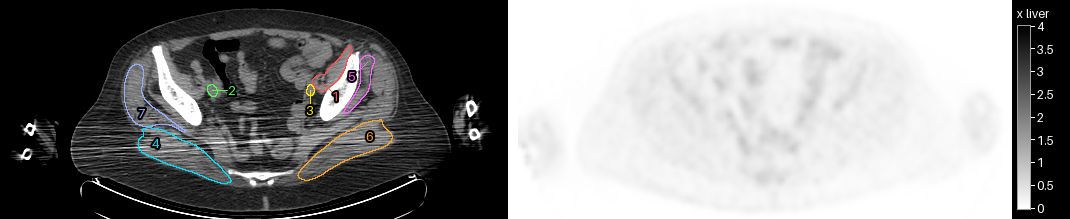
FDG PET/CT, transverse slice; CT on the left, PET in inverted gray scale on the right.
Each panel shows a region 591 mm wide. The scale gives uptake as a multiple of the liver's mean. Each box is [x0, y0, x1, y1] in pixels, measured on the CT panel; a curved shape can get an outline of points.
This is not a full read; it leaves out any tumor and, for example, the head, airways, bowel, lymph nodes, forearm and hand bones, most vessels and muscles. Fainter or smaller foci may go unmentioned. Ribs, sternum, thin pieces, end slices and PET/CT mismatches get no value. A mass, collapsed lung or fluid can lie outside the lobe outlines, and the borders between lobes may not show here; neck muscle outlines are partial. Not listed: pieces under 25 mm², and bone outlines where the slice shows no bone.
Pelvis.
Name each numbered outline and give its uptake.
1: left iliopsoas, mean uptake 0.3 times the liver's
2: right external iliac vein
3: left external iliac vein
4: right gluteus maximus, mean uptake 0.3 times the liver's
5: left gluteus minimus, mean uptake 0.3 times the liver's
6: left gluteus maximus, mean uptake 0.2 times the liver's
7: right gluteus medius, mean uptake 0.4 times the liver's
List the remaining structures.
Left external iliac artery: [308, 75, 318, 83]
Right external iliac artery: [206, 80, 210, 85]
Left gluteus medius: outline 377,57 388,64 393,76 390,111 382,118 338,128 341,121 373,95 374,64; mean uptake 0.3 times the liver's
Right gluteus minimus: outline 146,58 152,61 159,92 178,113 179,118 164,111 149,95 143,68; mean uptake 0.3 times the liver's
Right iliopsoas: [168, 61, 204, 98]; mean uptake 0.3 times the liver's
Left ilium: [320, 53, 358, 120]; mean uptake 0.5 times the liver's
Right ilium: outline 155,46 161,47 172,81 198,107 200,121 196,125 188,122 164,98 152,52; mean uptake 0.5 times the liver's
Coccyx or lowest sacrum: outline 229,170 236,170 242,174 254,172 281,173 291,170 292,172 276,175 270,184 267,179 255,178 253,185 246,177 229,173